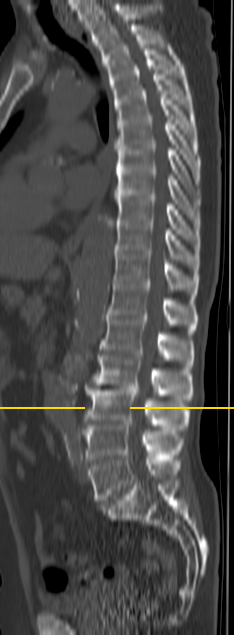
The yellow line on this side view shows where the following axial slice lies.
The line runs through the body of L3.
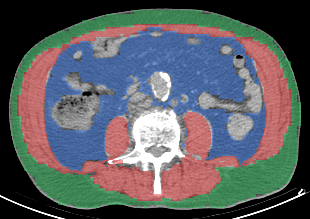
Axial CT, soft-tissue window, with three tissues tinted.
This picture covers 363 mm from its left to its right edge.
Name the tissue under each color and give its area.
Green: subcutaneous fat, 154 cm²
Red: skeletal muscle, 180 cm²
Blue: visceral fat, 202 cm²